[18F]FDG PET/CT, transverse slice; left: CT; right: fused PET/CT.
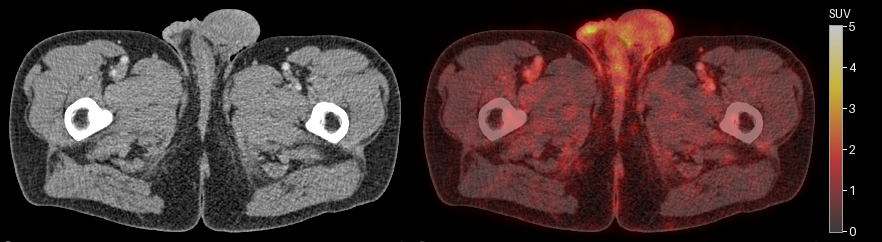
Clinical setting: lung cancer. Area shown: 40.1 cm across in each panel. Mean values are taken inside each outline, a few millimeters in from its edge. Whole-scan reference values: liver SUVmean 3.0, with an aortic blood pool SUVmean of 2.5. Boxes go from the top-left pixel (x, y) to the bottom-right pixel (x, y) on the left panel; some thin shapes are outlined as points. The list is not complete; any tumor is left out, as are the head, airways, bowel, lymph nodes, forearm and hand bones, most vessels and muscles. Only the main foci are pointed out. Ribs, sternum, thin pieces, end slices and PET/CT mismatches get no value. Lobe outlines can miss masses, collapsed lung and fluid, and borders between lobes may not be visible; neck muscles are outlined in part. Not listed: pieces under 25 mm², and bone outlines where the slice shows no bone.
Upper thighs.
| Structure | Location | Uptake |
|---|---|---|
| left gluteus maximus | (252, 163) to (359, 213) | SUVmean about 0.6 |
| right gluteus maximus | (52, 159) to (158, 210) | SUVmean about 0.6 |
| left femur | (305, 102) to (348, 142) | SUVmean about 0.8 |
| right femur | (64, 97) to (112, 140) | SUVmean about 0.9 |